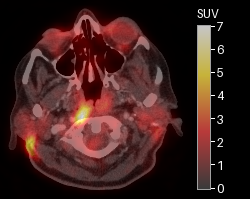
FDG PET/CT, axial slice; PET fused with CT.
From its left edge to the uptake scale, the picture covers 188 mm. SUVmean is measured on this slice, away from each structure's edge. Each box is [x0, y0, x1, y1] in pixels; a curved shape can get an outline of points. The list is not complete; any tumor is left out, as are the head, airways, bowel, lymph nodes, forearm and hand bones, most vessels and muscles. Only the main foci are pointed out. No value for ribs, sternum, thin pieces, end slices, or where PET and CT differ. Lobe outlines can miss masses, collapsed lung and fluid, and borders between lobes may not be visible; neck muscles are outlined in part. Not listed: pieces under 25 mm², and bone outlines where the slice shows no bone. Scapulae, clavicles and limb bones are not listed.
Level of the upper cervical spine.
The cervical vertebrae (parts of two levels) are at outline 101,117 113,117 119,121 119,136 110,134 114,127 108,122 95,119 83,124 80,142 89,150 102,150 109,144 116,144 105,156 87,156 73,143 63,140 69,134 67,130 78,120 and [92, 120, 100, 131].
Focal uptake at the level of the upper neck, right of the midline, next to the spine, at [73, 101, 92, 123]: peak over SUV 7, where the scale ends. There is a focus of increased uptake at the level of the upper neck, far right of the midline (peak SUV 5.2 in this picture), at [25, 135, 35, 156]. Focal uptake at the level of the upper neck, near the midline, in front of the spine, at [100, 103, 107, 108]: peak SUV 3.0 in this picture. At the edge of a vertebra, degenerative change or muscle can take up FDG; infection, inflammation or a tumor can look the same.